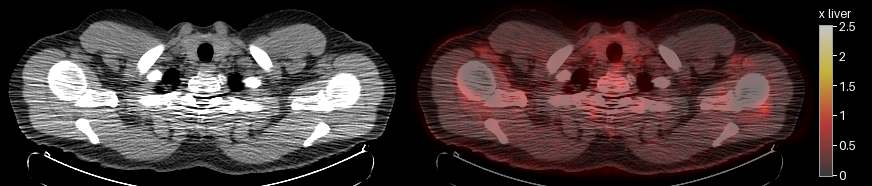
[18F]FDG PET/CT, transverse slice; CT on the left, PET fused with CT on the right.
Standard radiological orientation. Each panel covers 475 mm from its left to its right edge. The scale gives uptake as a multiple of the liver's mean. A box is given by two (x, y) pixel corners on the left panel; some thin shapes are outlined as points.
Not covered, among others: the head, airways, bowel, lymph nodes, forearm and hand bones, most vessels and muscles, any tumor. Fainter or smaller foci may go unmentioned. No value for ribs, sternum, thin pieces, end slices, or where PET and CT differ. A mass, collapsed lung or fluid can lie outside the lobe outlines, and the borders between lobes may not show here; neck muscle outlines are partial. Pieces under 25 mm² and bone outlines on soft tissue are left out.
The slice passes through the thoracic inlet.
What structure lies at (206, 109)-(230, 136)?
Left deep back muscles, mean uptake 0.3 times the liver's.
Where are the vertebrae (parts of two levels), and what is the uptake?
At (188, 73)-(219, 92) and (168, 94)-(195, 108) and (209, 97)-(234, 112) and (197, 110)-(207, 117); mean uptake 0.6 times the liver's.
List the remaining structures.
Left scapula: (292, 89)-(332, 111) and (304, 120)-(329, 144); mean uptake 0.4 times the liver's
Right humerus: (48, 61)-(88, 102); mean uptake 0.2 times the liver's
Left ribs: (243, 76)-(260, 88) and (227, 97)-(261, 110)
Left upper lobe: (231, 76)-(241, 89)
Left clavicle: (251, 47)-(271, 70)
Right upper lobe: (163, 70)-(177, 85)
Left humerus: (323, 73)-(360, 109); mean uptake 0.1 times the liver's
Right thyroid lobe: (183, 35)-(204, 59)
Right clavicle: (139, 46)-(161, 73)
Right ribs: (148, 71)-(161, 81) and (141, 91)-(182, 105)
Right scapula: (73, 87)-(117, 107) and (76, 118)-(98, 142); mean uptake 0.5 times the liver's
Left thyroid lobe: (205, 35)-(228, 58); mean uptake 0.6 times the liver's
Right deep back muscles: (169, 107)-(193, 132); mean uptake 0.4 times the liver's